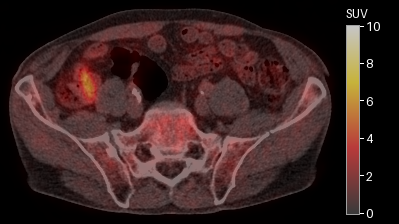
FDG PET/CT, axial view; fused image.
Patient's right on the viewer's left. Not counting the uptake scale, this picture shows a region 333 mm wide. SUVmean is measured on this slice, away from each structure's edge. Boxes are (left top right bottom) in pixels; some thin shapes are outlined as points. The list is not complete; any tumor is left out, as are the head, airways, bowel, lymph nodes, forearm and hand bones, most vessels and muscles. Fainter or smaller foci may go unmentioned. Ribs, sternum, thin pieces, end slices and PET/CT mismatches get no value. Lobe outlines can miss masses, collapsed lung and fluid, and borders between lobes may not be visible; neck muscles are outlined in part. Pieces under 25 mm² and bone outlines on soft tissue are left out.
Pelvis.
| Structure | Location | Uptake |
|---|---|---|
| left iliac artery | (199 81 212 95) | - |
| right iliac artery | (127 85 140 97) | - |
| left iliac vein | (194 96 209 115) | - |
| right iliac vein | (127 99 141 118) | SUVmean 1.0 |
| left deep back muscles | (176 179 207 206) | SUVmean 0.8 |
| right deep back muscles | (134 181 164 206) | SUVmean 0.7 |
| left gluteus maximus | (234 173 275 197) | SUVmean 0.6 |
| right gluteus maximus | (57 173 106 201) | SUVmean 0.7 |
| left gluteus medius | outline 319,108 324,111 323,124 301,154 257,174 241,174 245,162 264,142 289,132 | SUVmean 0.8 |
| right gluteus medius | outline 16,110 86,158 95,167 95,177 36,157 17,131 14,123 | SUVmean 0.9 |
| right gluteus minimus | (24 104 47 129) | - |
| left iliacus | outline 298,87 301,88 300,100 292,114 280,123 259,127 246,134 231,131 233,122 242,116 259,110 278,110 291,91 | SUVmean 0.7 |
| left psoas | (207 79 247 115) | SUVmean 0.7 |
| right iliopsoas | (42 81 127 135) | SUVmean 0.7 |
| left ilium | outline 308,76 315,76 323,84 326,92 320,103 300,120 271,132 247,152 226,197 221,203 214,203 211,181 224,139 227,136 252,138 290,118 301,100 | SUVmean 1.4 |
| right ilium | outline 27,75 32,75 44,107 57,124 84,138 107,133 132,184 126,207 119,206 111,197 104,176 82,148 66,134 37,118 28,102 17,94 17,82 | SUVmean 1.2 |
| sacrum | (113 107 221 192) | SUVmean 1.9 |
Further areas of uptake in the abdomen or pelvis: (81 71 94 98); peak SUV 5.9 in this picture.